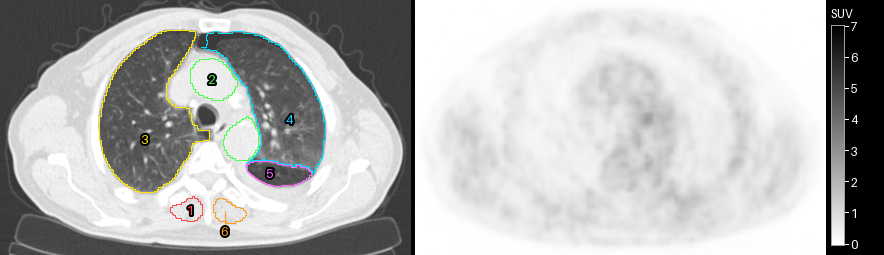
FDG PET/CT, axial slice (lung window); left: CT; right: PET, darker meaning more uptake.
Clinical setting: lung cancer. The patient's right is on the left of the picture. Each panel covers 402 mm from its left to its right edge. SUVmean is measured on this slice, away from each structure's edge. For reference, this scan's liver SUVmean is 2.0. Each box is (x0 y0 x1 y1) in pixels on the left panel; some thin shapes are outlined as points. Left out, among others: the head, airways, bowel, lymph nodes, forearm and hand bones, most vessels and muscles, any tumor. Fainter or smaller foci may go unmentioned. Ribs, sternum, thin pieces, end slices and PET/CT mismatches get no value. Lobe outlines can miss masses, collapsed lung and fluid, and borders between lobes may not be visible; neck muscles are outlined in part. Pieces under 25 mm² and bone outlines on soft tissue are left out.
Thoracic level.
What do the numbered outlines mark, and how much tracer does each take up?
1: right deep back muscles, SUVmean about 0.8
2: aorta, SUVmean about 1.2, below the liver
3: right upper lobe, SUVmean about 0.4, well below the liver
4: left upper lobe, SUVmean about 0.5, well below the liver
5: left lower lobe, SUVmean about 0.7, well below the liver
6: left deep back muscles, SUVmean about 0.8
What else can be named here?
Left scapula: outline 358,159 367,160 367,166 350,176 347,186 334,201 315,215 305,218 298,227 292,226 292,222 319,211 345,186 349,166
Right scapula: outline 57,153 66,156 70,180 77,189 90,197 108,216 126,219 129,223 96,223 102,217 101,213 88,198 70,185 66,168 49,161 48,157
Sternum: (199 19 229 31)
Vertebrae (parts of two levels): (190 142 228 172) and (189 179 200 186) and (213 179 225 187) and (187 182 212 223) and (216 185 225 191) and (224 188 245 204) and (170 192 186 204); SUVmean about 1.4
Right ribs: (92 121 105 172) and (159 169 188 204) and (116 188 135 201)
Left ribs: outline 308,65 311,68 309,72 315,74 314,80 320,85 331,104 334,115 332,130 327,126 318,91 306,72 and (307 167 328 194) and outline 231,169 236,179 247,188 252,202 254,192 285,207 272,211 250,205 227,176